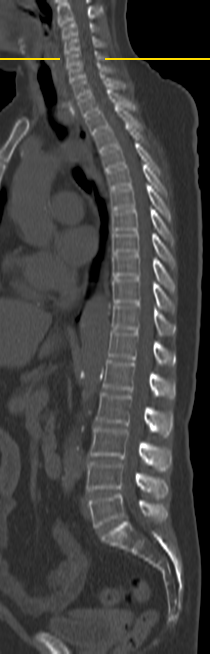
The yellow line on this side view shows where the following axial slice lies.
The line crosses the C5 vertebral body.
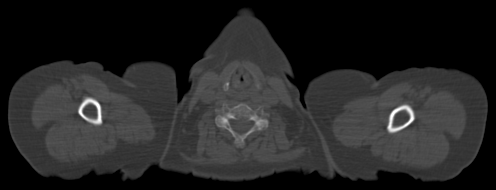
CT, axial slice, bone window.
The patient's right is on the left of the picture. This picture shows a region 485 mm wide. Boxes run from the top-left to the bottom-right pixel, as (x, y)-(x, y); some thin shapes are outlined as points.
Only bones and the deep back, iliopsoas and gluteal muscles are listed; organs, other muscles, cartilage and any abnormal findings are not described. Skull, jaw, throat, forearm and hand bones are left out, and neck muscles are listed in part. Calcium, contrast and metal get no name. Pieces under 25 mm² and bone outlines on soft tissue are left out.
| Structure | Location |
|---|---|
| C5 vertebra | (215, 104)-(268, 146) |
| left humerus | (386, 104)-(414, 134) |
| right humerus | (78, 97)-(102, 125) |